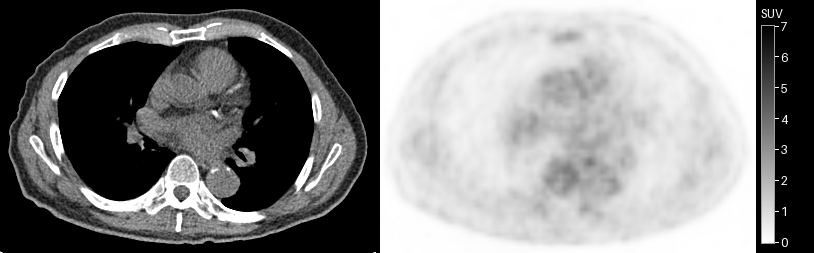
[18F]FDG PET/CT, axial view; CT on the left, PET in inverted gray scale on the right.
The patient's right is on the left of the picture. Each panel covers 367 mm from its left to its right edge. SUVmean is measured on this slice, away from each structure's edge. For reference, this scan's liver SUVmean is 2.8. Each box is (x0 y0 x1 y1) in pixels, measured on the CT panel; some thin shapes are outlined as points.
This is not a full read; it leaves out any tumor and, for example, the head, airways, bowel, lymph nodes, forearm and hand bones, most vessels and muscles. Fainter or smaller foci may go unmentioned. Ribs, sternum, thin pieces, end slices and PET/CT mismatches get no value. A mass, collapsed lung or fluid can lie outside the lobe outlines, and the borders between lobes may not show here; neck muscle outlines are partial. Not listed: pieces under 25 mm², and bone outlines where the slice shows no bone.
The slice passes through the chest.
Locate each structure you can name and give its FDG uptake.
Lower lobe of the left lung, (222 139 307 211), mean SUV 0.8, well below the liver. Lower lobe of the right lung, (62 133 173 200), mean SUV 0.8, well below the liver. The middle lobe of the right lung is at (59 53 156 137), mean SUV 0.6, well below the liver. Upper lobe of the left lung (228 38 312 149): mean SUV 0.7, well below the liver. Upper lobe of the right lung, (97 43 181 75) and (59 103 70 138), mean SUV 0.5, well below the liver. Left atrium, (170 113 213 149), mean SUV 2.1, below the liver. Right atrium (151 70 169 94): mean SUV 1.8, below the liver. Aorta (207 166 240 197) and (168 73 203 103): mean SUV 2.3, below the liver. Right ventricular outflow tract where it becomes the main pulmonary artery, (196 49 236 89), mean SUV 1.8, below the liver. Left paraspinal muscles (184 212 220 231): mean SUV 1.0. Right paraspinal muscles (137 209 175 228): mean SUV 1.3. Left scapula at outline 335,144 338,144 341,148 339,154 323,171 318,181 311,188 306,189 307,185 318,176. Right scapula: outline 32,136 36,136 41,141 45,154 56,165 58,173 35,150 30,142. Sternum at (170 27 206 43). Vertebrae (parts of two levels) (147 155 210 217) and (176 212 181 231): mean SUV 2.8. The right ribs are at (90 35 118 52) and (53 73 66 100) and (51 126 63 160) and outline 161,179 163,191 136,211 100,208 82,189 105,200 132,201 149,192. Left ribs at (257 33 290 57) and (311 95 320 123) and (296 158 312 191) and outline 201,182 225,207 238,212 258,213 261,217 249,222 219,218 201,199 198,191.